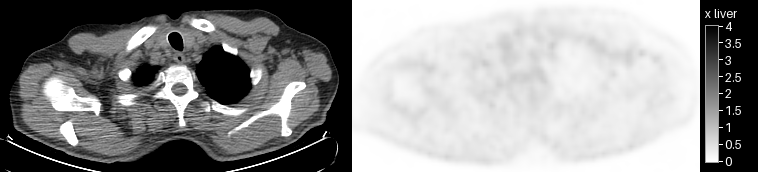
18F-FDG PET/CT, axial slice; left: CT; right: PET, darker meaning more uptake.
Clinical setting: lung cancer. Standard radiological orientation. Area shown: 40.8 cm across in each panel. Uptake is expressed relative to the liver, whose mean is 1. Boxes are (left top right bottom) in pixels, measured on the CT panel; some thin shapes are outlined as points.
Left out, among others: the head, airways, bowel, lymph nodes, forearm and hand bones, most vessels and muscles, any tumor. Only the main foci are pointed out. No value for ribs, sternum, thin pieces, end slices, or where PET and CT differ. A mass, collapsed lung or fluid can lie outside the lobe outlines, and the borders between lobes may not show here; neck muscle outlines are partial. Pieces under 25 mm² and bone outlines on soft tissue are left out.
Level of the thoracic inlet.
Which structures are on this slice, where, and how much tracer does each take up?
| Structure | Location | Uptake |
|---|---|---|
| left upper lobe | (197 46 249 103) | mean uptake 0.2 times the liver's |
| right upper lobe | (135 66 155 84) | - |
| left thyroid lobe | (174 28 194 49) | - |
| right thyroid lobe | (158 27 173 49) | - |
| left deep back muscles | (186 103 209 126) | mean uptake 0.4 times the liver's |
| right deep back muscles | (148 100 175 124) | mean uptake 0.4 times the liver's |
| left clavicle | (192 20 215 31) | - |
| right clavicle | (126 28 153 51) | - |
| right humerus | (44 78 71 102) | - |
| left scapula | outline 292,81 303,81 305,86 291,98 287,120 291,131 288,135 282,133 281,117 275,113 259,116 244,125 276,103 | mean uptake 0.3 times the liver's |
| right scapula | (51 90 99 113) and (60 121 76 144) | mean uptake 0.4 times the liver's |
| vertebrae (parts of three levels) | (166 66 177 72) and outline 178,68 184,68 190,73 192,91 197,94 183,109 183,125 180,125 177,108 171,100 154,96 164,88 167,76 and (202 102 209 110) | - |
| right ribs | (119 69 130 80) and (154 74 163 85) and (119 95 137 104) | - |
| left ribs | (223 44 236 54) and (250 70 260 84) and (213 103 243 114) | - |